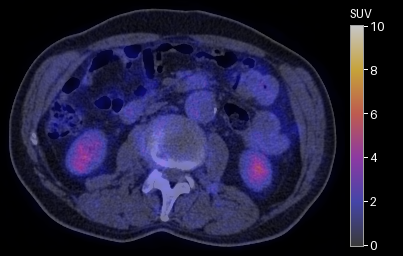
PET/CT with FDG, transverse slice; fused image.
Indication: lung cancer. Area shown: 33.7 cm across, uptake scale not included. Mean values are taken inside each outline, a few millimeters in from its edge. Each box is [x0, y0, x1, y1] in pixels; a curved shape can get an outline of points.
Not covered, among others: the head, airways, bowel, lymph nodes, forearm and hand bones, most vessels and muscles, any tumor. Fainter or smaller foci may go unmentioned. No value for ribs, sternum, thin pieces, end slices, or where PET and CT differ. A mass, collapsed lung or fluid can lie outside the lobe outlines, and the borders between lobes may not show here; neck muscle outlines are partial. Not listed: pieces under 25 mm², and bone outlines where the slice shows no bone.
The slice passes through the abdomen.
Structures:
- Left kidney: [239, 151, 270, 190]; SUVmean about 3.3
- Right kidney: [65, 131, 106, 174]; SUVmean about 3.1
- Aorta: [185, 91, 215, 122]; SUVmean about 1.8
- Inferior vena cava: [147, 103, 160, 113]
- Left deep back muscles: [176, 191, 249, 231]; SUVmean about 0.9
- Right deep back muscles: [82, 183, 158, 223]; SUVmean about 0.8
- Left psoas: [207, 137, 226, 179]; SUVmean about 1.0
- Right psoas: [117, 127, 143, 168]; SUVmean about 1.0
- Vertebrae (parts of two levels): [157, 160, 192, 168] and [142, 169, 160, 191] and [187, 177, 195, 188] and [154, 178, 189, 220]; SUVmean about 1.4
- Right rib: [33, 134, 35, 143]
On PET there is increased uptake at [253, 162, 264, 175], in or next to the left kidney (peak SUV 5.1 in this picture). Increased uptake in or close to the right kidney lies at [80, 147, 86, 160]; peak SUV 4.4 in this picture.